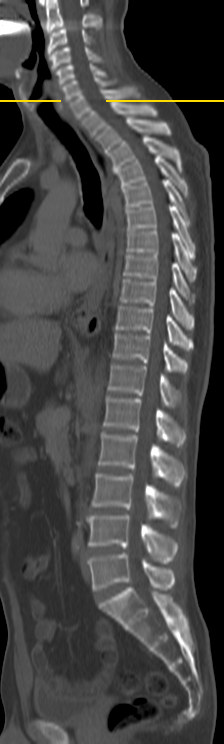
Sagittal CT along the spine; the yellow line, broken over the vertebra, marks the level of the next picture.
Level: C7.
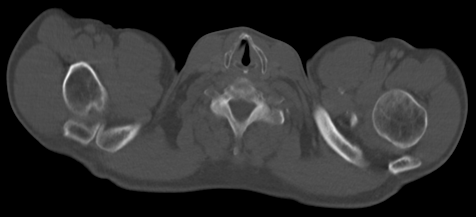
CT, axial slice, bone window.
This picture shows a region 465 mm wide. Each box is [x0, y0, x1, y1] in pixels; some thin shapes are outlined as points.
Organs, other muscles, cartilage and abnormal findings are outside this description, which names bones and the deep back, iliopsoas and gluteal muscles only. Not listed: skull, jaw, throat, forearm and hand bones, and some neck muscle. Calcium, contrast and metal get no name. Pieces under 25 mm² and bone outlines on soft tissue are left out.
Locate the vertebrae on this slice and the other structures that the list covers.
Structures:
- C7 vertebra: outline 229,85 241,90 253,87 262,93 264,99 282,98 282,101 269,103 265,115 248,124 237,138 228,118 212,110 212,98 204,93 211,88 222,94
- Part of T1: [264, 110, 283, 124]
- Left clavicle: outline 317,105 324,109 337,131 361,150 362,165 341,156 324,139 314,117
- Right clavicle: [95, 123, 141, 151]
- Left humerus: [372, 89, 427, 149]
- Right humerus: [62, 60, 107, 118]
- Left scapula: [389, 154, 419, 174] and [350, 113, 357, 126]
- Right scapula: [63, 115, 99, 144]
- Left deep back muscles (part): [246, 125, 274, 160]
- Right deep back muscles (part): [197, 119, 228, 155]